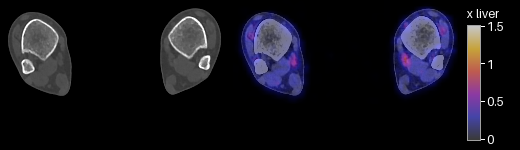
18F-FDG PET/CT, axial view (bone window); CT on the left, PET fused with CT on the right.
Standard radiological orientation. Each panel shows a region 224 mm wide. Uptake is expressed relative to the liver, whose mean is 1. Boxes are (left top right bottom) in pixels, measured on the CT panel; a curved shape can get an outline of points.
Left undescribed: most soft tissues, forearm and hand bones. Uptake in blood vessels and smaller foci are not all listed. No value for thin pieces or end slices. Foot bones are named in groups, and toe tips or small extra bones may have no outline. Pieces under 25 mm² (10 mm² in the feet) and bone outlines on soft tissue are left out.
Lower legs.
Anatomy and uptake:
Left fibula: (199 54 210 70)
Right fibula: (20 59 35 73)
Left tibia: (168 16 208 61); mean uptake 0.1 times the liver's
Right tibia: (20 19 59 61); mean uptake 0.1 times the liver's